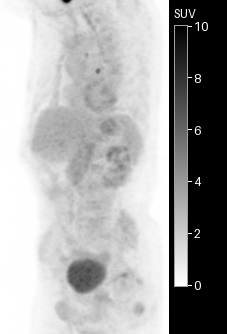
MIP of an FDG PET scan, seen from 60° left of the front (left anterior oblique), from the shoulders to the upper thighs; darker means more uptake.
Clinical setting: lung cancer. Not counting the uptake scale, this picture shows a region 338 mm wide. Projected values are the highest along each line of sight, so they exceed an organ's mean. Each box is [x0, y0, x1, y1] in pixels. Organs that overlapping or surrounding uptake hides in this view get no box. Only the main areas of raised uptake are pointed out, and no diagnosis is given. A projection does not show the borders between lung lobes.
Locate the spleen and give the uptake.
At [105, 112, 142, 174]; projected value about SUV 2.7.
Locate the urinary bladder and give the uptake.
At [64, 257, 108, 295]; peak SUV 7.5 in this picture.
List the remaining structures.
Left kidney: [95, 143, 133, 193]; peak SUV 5.5 in this picture
Right kidney: [60, 140, 98, 192]; peak SUV 4.5 in this picture
Heart: [57, 67, 117, 117]; peak SUV 4.4 in this picture
Focal uptake in the lower neck, right of the midline, at [60, 0, 73, 4]: peak above SUV 10, the top of the scale. There is a focus of increased uptake in the right lung field, in or next to the right lower lobe (peak SUV 5.9 in this picture), at [95, 67, 101, 74].